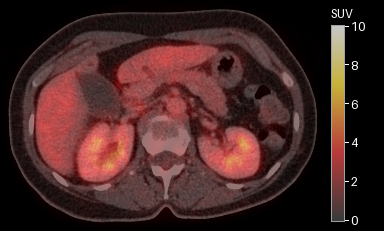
18F-FDG PET/CT, transverse slice; PET fused with CT.
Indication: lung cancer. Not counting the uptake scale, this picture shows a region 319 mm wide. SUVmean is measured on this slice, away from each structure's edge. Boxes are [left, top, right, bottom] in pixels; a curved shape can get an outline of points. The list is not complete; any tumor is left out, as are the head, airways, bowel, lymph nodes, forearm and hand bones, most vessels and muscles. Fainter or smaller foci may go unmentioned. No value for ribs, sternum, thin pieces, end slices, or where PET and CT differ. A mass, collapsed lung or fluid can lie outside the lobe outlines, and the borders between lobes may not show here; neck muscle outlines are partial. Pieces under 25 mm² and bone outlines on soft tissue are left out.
The slice passes through the abdomen.
Anatomy and uptake:
- Left adrenal gland: [200, 108, 206, 114]
- Gallbladder: [76, 72, 115, 113]; SUVmean 0.7
- Left kidney: [198, 126, 259, 177]; SUVmean 3.5
- Right kidney: [78, 123, 132, 180]; SUVmean 3.8
- Liver: [36, 55, 97, 174] and [120, 44, 217, 80]; SUVmean 2.8
- Pancreas: outline 178,71 197,71 214,78 225,97 226,114 221,116 207,108 198,86 183,80 149,80 138,83 132,89 132,96 127,93 127,89 141,78; SUVmean 1.9
- Stomach: [212, 52, 242, 87]; SUVmean 0.8
- Aorta: [166, 97, 185, 114]; SUVmean 2.5
- Inferior vena cava: [132, 104, 145, 110]
- Portal and splenic vein: [133, 81, 160, 97] and [184, 83, 199, 94]; SUVmean 2.0
- Left deep back muscles: [172, 172, 229, 205]; SUVmean 0.8
- Right deep back muscles: [103, 175, 162, 205]; SUVmean 0.8
- Left psoas: [189, 144, 194, 154]
- Right psoas: [136, 146, 143, 157]
- Vertebrae (parts of two levels): [152, 117, 166, 120] and [143, 132, 189, 153] and [153, 166, 180, 197]
- Right ribs: [29, 114, 32, 131] and [53, 172, 66, 185] and [95, 185, 109, 190]
- Left ribs: [283, 72, 291, 85] and [293, 114, 299, 128] and [267, 163, 279, 177] and [227, 185, 242, 188]
Increased uptake in or close to the left kidney lies at [226, 156, 236, 164] and [238, 138, 248, 149]; highest among them: peak SUV 5.4 in this picture. Increased uptake in or close to the right kidney lies at [92, 139, 101, 150], [105, 159, 113, 168] and [113, 144, 123, 155]; brightest of these: peak SUV 5.5 in this picture.